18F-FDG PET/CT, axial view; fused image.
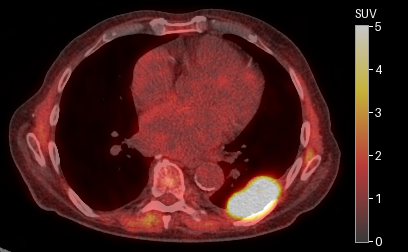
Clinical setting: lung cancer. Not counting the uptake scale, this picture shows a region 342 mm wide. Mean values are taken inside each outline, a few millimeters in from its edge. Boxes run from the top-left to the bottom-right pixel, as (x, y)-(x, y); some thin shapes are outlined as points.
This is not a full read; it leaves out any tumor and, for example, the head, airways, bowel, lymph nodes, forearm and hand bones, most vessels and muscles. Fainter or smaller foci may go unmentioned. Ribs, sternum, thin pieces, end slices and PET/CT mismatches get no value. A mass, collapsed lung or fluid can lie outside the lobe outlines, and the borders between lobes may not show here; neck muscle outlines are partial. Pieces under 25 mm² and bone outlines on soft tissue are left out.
Chest.
The left lower lobe is at (227, 128)-(299, 179) and (211, 178)-(231, 206) and (220, 163)-(228, 168), SUVmean 0.4. The right lower lobe is at (56, 120)-(150, 210), SUVmean 0.3. Right middle lobe, (57, 34)-(175, 127), SUVmean 0.3. Left upper lobe outline (228, 35) (242, 38) (266, 52) (286, 71) (298, 95) (301, 127) (276, 127) (239, 136) (262, 105) (267, 78) (259, 63): SUVmean 0.4. The myocardium is at (203, 65)-(264, 133), SUVmean 1.3. The left atrium is at (142, 105)-(222, 154), SUVmean 1.3. The right atrium is at (131, 49)-(172, 108), SUVmean 1.2. The left ventricle is at (196, 83)-(246, 124), SUVmean 1.3. Right ventricle (174, 38)-(242, 77): SUVmean 1.0. Aorta, (194, 163)-(224, 190) and (176, 80)-(190, 96), SUVmean 1.3. Left deep back muscles (171, 214)-(215, 231): SUVmean 1.5. Right deep back muscles: (123, 212)-(161, 228). Left scapula: (301, 156)-(320, 179). Right scapula: (27, 133)-(44, 165). Sternum: (162, 20)-(196, 34). The vertebrae (parts of two levels) are at outline (163, 160) (181, 171) (182, 199) (201, 212) (198, 221) (182, 210) (151, 208) (137, 214) (151, 200) (165, 206) (179, 201) (170, 191) (159, 196) (153, 194) (154, 169) and (163, 215)-(169, 225), SUVmean 1.8. Right ribs at (83, 35)-(109, 57) and (58, 68)-(70, 91) and (50, 106)-(58, 126) and (50, 142)-(59, 173) and (69, 189)-(98, 216). Left ribs: (247, 35)-(272, 54) and (290, 69)-(303, 99) and (300, 123)-(309, 147) and (285, 158)-(301, 188) and outline (273, 201) (275, 205) (253, 224) (233, 224) (235, 221) (256, 214).
There is a focus of increased uptake in the chest, left of the midline, next to a left rib and the left lower lobe (peak above SUV 5, the top of the scale), at (225, 175)-(281, 219). Focal uptake in the right deep back muscles, at (145, 214)-(153, 223): peak SUV 2.8 in this picture.